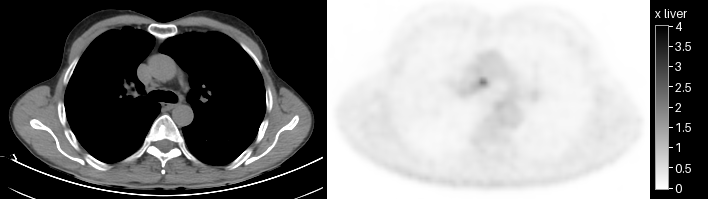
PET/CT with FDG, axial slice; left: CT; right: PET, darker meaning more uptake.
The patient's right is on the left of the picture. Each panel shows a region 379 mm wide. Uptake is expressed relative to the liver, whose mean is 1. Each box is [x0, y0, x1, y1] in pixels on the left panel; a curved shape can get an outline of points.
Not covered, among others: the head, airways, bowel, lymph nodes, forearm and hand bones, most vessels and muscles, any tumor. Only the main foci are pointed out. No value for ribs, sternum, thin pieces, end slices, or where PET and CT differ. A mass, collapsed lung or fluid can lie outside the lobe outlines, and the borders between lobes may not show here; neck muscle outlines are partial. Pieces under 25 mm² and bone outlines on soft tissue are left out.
Chest.
[{"structure": "left lower lobe", "location": "[183, 114, 260, 165]", "uptake": "mean uptake 0.2 times the liver's"}, {"structure": "right lower lobe", "location": "[74, 103, 159, 162]", "uptake": "mean uptake 0.1 times the liver's"}, {"structure": "left upper lobe", "location": "[160, 32, 265, 122]", "uptake": "mean uptake 0.2 times the liver's"}, {"structure": "right upper lobe", "location": "[65, 27, 154, 131]", "uptake": "mean uptake 0.2 times the liver's"}, {"structure": "aorta", "location": "[150, 54, 175, 81] and [173, 104, 193, 126]", "uptake": "mean uptake 0.7 times the liver's"}, {"structure": "left deep back muscles", "location": "[167, 158, 193, 177]", "uptake": "mean uptake 0.3 times the liver's"}, {"structure": "right deep back muscles", "location": "[135, 157, 159, 175]", "uptake": "mean uptake 0.4 times the liver's"}, {"structure": "left scapula", "location": "outline 296,116 298,119 295,125 290,129 281,131 274,145 265,154 246,163 249,158 262,154 274,142 277,133"}, {"structure": "right scapula", "location": "outline 33,119 50,129 57,139 60,148 66,154 83,160 83,163 62,153 58,149 54,137 47,130 35,128 31,125 30,122"}, {"structure": "sternum", "location": "[148, 23, 177, 38]"}, {"structure": "vertebrae (parts of two levels)", "location": "[149, 115, 180, 141] and [149, 147, 159, 152] and [147, 149, 180, 165] and [169, 149, 178, 153]", "uptake": "mean uptake 0.6 times the liver's"}, {"structure": "right ribs", "location": "[64, 60, 76, 82] and [59, 104, 64, 124] and [65, 131, 77, 148] and [128, 137, 149, 160] and [87, 155, 106, 169]"}, {"structure": "left ribs", "location": "[242, 45, 260, 67] and [266, 90, 271, 109] and [257, 121, 267, 141] and [179, 139, 197, 162] and [229, 150, 249, 168]"}]
A focus of increased uptake lies in the chest, near the midline, next to the aorta, at [152, 81, 158, 85]; peak uptake 2.1 times the liver's mean.